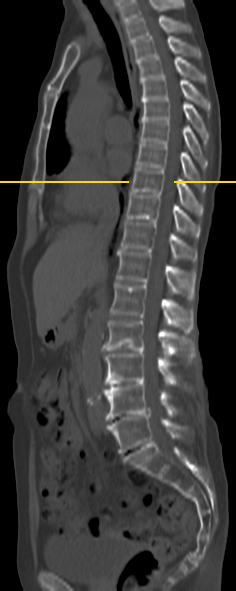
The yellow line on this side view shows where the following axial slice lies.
The line crosses the T9 vertebral body.
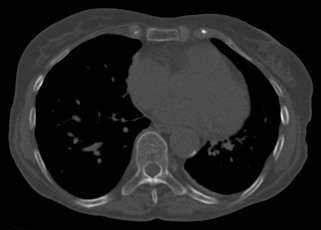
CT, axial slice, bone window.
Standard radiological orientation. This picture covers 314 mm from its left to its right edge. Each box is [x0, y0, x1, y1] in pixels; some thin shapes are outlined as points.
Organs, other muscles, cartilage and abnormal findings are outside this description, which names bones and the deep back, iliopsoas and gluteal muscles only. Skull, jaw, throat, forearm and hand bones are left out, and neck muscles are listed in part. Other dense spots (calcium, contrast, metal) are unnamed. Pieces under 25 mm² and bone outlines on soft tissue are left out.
Anatomy:
- Part of T8: [150, 189, 156, 201]
- T9 vertebra: [121, 132, 183, 195]
- Left 4th rib: [226, 37, 251, 61]
- Left 5th rib: [269, 80, 282, 95]
- Left 6th rib: [280, 107, 288, 124]
- Left 7th rib: [273, 136, 282, 159]
- Left 8th rib: [234, 176, 262, 203]
- Left 9th rib: [184, 187, 216, 203]
- Right 5th rib: [51, 50, 68, 64]
- Right 6th rib: [32, 76, 42, 92]
- Right 7th rib: [29, 108, 34, 129]
- Right 8th rib: [34, 150, 51, 183]
- Right 9th rib: [77, 194, 111, 206]
- Sternum: [146, 28, 177, 40]
- Left deep back muscles: [159, 190, 199, 212]
- Right deep back muscles: [116, 190, 150, 209]